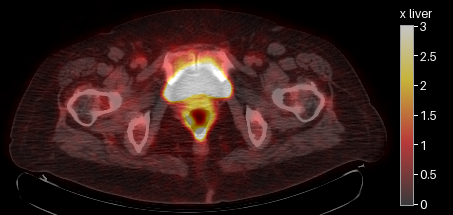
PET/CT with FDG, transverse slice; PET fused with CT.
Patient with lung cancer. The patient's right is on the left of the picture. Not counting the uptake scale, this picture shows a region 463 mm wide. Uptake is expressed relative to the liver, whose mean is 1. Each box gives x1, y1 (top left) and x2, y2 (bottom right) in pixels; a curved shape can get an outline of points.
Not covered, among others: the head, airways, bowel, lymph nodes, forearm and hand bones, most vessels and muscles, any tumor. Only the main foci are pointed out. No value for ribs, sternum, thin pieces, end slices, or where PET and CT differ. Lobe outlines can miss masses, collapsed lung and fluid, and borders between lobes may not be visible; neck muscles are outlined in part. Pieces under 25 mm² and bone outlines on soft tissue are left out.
The slice passes through the pelvis.
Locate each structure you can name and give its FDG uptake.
Structures:
- Bladder: x1=182 y1=69 x2=215 y2=91; peak above the display maximum of 3 x liver
- Left femoral artery: x1=254 y1=59 x2=260 y2=64
- Right femoral artery: x1=131 y1=60 x2=137 y2=67
- Left femoral vein: x1=244 y1=56 x2=252 y2=64
- Right femoral vein: x1=138 y1=59 x2=146 y2=66
- Left gluteus maximus: outline 329,115 337,123 339,133 336,140 327,146 260,168 228,173 222,167 223,160 231,154 264,150 315,127; about 0.2 x liver
- Right gluteus maximus: outline 64,125 109,143 130,155 177,160 183,165 184,172 173,175 100,163 71,154 57,140 58,131; about 0.3 x liver
- Left iliopsoas muscle: x1=265 y1=63 x2=287 y2=82; about 0.4 x liver
- Right iliopsoas muscle: x1=106 y1=67 x2=127 y2=85; about 0.5 x liver
- Left pubis: x1=197 y1=51 x2=232 y2=80; about 1.7 x liver
- Left ischium: x1=246 y1=107 x2=266 y2=146; about 0.6 x liver
- Right pubis: x1=163 y1=52 x2=193 y2=83; about 1.4 x liver
- Right ischium: x1=127 y1=112 x2=149 y2=152; about 0.7 x liver
- Left femur: x1=271 y1=82 x2=324 y2=121; about 0.4 x liver
- Right femur: x1=67 y1=89 x2=122 y2=125; about 0.5 x liver
On PET there is increased uptake at x1=164 y1=59 x2=231 y2=123, in or next to the bladder (peak above the display maximum of 3 x liver).
There is increased uptake at x1=183 y1=111 x2=207 y2=140 (peak above the display maximum of 3 x liver).